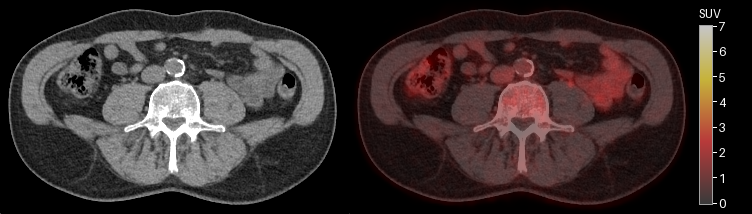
18F-FDG PET/CT, transverse slice; CT on the left, PET fused with CT on the right.
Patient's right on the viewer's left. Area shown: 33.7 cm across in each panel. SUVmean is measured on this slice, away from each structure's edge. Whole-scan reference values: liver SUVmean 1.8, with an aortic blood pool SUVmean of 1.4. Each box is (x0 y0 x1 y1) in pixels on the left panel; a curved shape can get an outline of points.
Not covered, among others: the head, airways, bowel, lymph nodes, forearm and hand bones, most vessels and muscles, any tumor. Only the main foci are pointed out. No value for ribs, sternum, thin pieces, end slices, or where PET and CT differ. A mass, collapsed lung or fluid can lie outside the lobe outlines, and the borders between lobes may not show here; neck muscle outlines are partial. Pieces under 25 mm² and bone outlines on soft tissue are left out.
Abdomen.
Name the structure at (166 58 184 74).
Aorta.
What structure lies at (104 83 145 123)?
Right psoas, SUVmean 0.5.
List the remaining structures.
Inferior vena cava: (141 66 164 82); SUVmean 1.4, below the liver
Left psoas: (201 82 242 123); SUVmean 0.5
Right deep back muscles: (103 135 167 181); SUVmean 0.5
Left deep back muscles: (180 135 244 183); SUVmean 0.5
Vertebra: outline 174,81 193,89 199,103 198,116 204,123 224,129 201,130 194,140 185,131 180,132 175,140 175,166 171,168 170,138 163,130 151,136 146,126 128,131 125,128 147,116 151,95 159,85; SUVmean 1.5